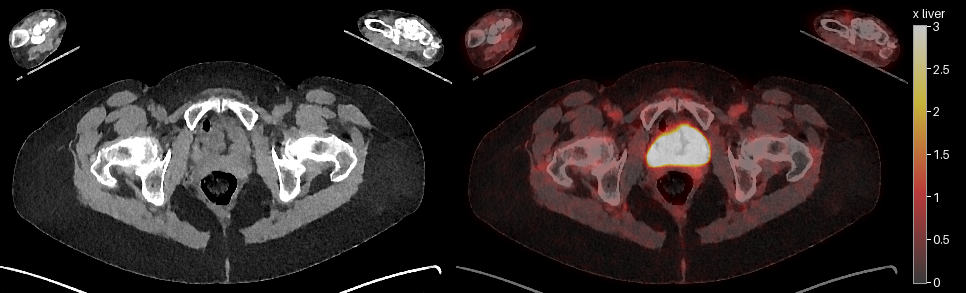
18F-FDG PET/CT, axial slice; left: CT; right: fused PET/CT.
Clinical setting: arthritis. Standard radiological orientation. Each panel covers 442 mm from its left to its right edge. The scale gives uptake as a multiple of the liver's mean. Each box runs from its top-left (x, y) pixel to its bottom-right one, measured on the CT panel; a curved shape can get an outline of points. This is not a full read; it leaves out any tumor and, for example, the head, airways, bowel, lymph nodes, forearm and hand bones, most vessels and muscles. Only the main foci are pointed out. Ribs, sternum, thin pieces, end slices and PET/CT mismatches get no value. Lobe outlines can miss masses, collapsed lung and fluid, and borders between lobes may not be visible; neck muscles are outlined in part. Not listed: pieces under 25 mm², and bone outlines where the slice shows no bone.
The slice passes through the pelvis.
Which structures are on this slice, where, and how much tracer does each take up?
Bladder, (196, 121) to (249, 152), peak above the display maximum of 3 x liver. Left femoral artery: (283, 102) to (291, 110). Right femoral artery: (149, 105) to (154, 112). The left femoral vein is at (272, 105) to (284, 116). The right femoral vein is at (155, 107) to (165, 116). Left gluteus maximus, outline (349, 179) (356, 179) (357, 187) (341, 204) (290, 232) (257, 243) (248, 240) (246, 233) (252, 225), about 0.2 x liver. The right gluteus maximus is at outline (81, 179) (87, 179) (112, 196) (139, 202) (155, 213) (168, 214) (204, 234) (204, 244) (191, 246) (91, 206) (81, 198) (78, 190), about 0.2 x liver. Right gluteus medius at (78, 147) to (90, 167). Left iliopsoas muscle (297, 104) to (325, 132): about 0.2 x liver. Right iliopsoas muscle (118, 105) to (147, 129): about 0.2 x liver. Left acetabulum and ischium, (272, 149) to (304, 201), about 0.3 x liver. Left pubis (222, 97) to (257, 129): about 0.3 x liver. Right acetabulum and ischium (136, 153) to (169, 206): about 0.2 x liver. Right pubis at (186, 97) to (217, 129). Left femur (285, 135) to (357, 180): about 0.2 x liver. The right femur is at (90, 136) to (157, 186), about 0.3 x liver.
On PET there is increased uptake at (191, 125) to (253, 166), in or next to the bladder (peak above the display maximum of 3 x liver). The bladder's area of uptake on PET is larger than its outline on the CT.